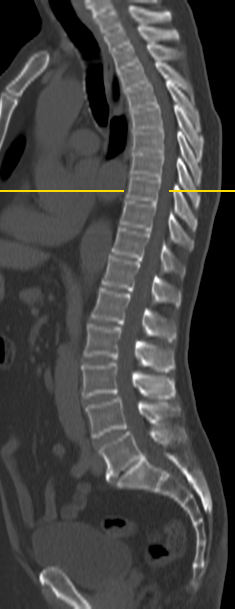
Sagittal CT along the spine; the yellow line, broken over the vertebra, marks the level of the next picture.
The line crosses the T9 vertebral body.
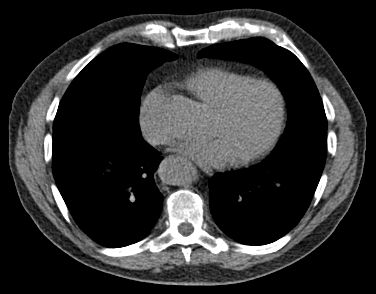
Transverse CT slice, soft-tissue window.
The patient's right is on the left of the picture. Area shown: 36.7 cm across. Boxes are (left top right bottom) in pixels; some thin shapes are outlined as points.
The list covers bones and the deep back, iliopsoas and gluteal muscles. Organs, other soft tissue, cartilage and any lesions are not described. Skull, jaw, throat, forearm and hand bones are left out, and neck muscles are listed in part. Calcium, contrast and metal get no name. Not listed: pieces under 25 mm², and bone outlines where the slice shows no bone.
Part of T8 at (182 247 190 260). T9 vertebra at (151 190 219 252). The left 5th rib is at (276 35 306 66). The left 6th rib is at (324 96 333 120). Left 7th rib at (327 133 335 155). Left 8th rib at (314 175 326 203). Left 9th rib at (236 237 287 253) and (219 239 226 248). Right 5th rib at (67 50 97 79). The right 6th rib is at (47 98 58 121). Right 7th rib at (45 135 51 161). Right 8th rib: (53 186 69 221). Right 9th rib at outline 150,236 144,243 149,246 144,250 121,255 103,252 104,249 132,246. Sternum at (175 29 210 45). Left deep back muscles: (191 249 241 266). Right deep back muscles: (134 249 183 266).